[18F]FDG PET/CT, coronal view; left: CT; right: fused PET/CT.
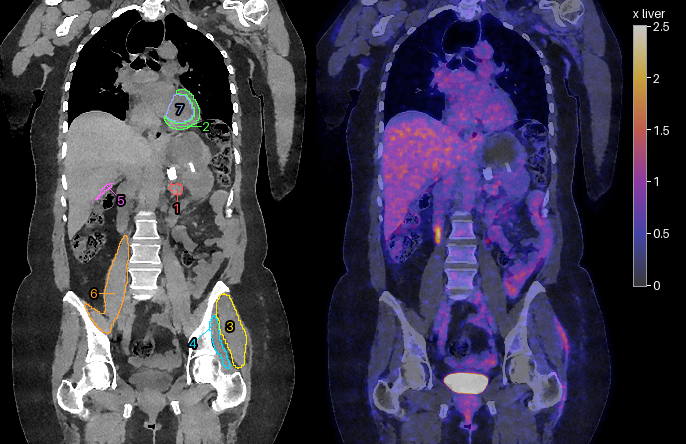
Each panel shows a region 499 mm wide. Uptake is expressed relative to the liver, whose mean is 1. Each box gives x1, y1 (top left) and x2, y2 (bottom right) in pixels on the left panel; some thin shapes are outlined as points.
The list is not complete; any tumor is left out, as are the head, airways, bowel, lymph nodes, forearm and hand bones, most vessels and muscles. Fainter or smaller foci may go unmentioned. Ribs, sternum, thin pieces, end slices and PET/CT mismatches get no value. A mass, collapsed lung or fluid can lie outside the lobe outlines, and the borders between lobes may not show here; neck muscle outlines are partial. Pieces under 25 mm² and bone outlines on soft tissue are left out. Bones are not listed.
The plane lies in the middle of the trunk.
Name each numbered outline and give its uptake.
1: pancreas, mean uptake 0.8 times the liver's
2: myocardium, mean uptake 0.6 times the liver's
3: left gluteus medius, mean uptake 0.3 times the liver's
4: left gluteus minimus, mean uptake 0.3 times the liver's
5: gallbladder
6: right iliopsoas, mean uptake 0.2 times the liver's
7: left ventricle, mean uptake 0.8 times the liver's
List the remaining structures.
Urinary bladder: x1=129 y1=369 x2=171 y2=389; peak over 2.5 x liver, where the scale ends
Liver: x1=65 y1=109 x2=151 y2=238; here 1.0 times the whole liver's mean
Left lower lobe: x1=205 y1=111 x2=232 y2=125
Right lower lobe: x1=67 y1=101 x2=127 y2=123; mean uptake 0.2 times the liver's
Right middle lobe: x1=68 y1=76 x2=127 y2=107; mean uptake 0.2 times the liver's
Left upper lobe: x1=165 y1=14 x2=232 y2=114; mean uptake 0.2 times the liver's
Right upper lobe: x1=71 y1=9 x2=139 y2=80; mean uptake 0.2 times the liver's
Stomach: x1=156 y1=131 x2=211 y2=195; mean uptake 0.3 times the liver's
Left atrium: x1=136 y1=81 x2=174 y2=115; mean uptake 0.8 times the liver's
Right atrium: x1=133 y1=104 x2=154 y2=122; mean uptake 0.9 times the liver's
Aorta: x1=144 y1=159 x2=161 y2=209 and x1=159 y1=43 x2=176 y2=58; mean uptake 0.7 times the liver's
Left iliac vein: x1=152 y1=286 x2=164 y2=304 and outline 168,305 172,310 172,314 179,321 179,332 173,325 173,321 167,309; mean uptake 0.6 times the liver's
Right iliac vein: x1=117 y1=294 x2=130 y2=329; mean uptake 0.7 times the liver's
Inferior vena cava: x1=125 y1=161 x2=139 y2=198 and x1=129 y1=116 x2=146 y2=138; mean uptake 0.8 times the liver's
Portal and splenic vein: x1=169 y1=171 x2=175 y2=178
Pulmonary artery: x1=120 y1=69 x2=155 y2=82 and x1=162 y1=63 x2=175 y2=75; mean uptake 0.9 times the liver's
Right gluteus maximus: x1=68 y1=431 x2=74 y2=440
Right gluteus medius: x1=56 y1=303 x2=78 y2=380; mean uptake 0.2 times the liver's
Right gluteus minimus: outline 81,323 83,323 87,335 86,352 78,372 68,379 68,375 73,370 79,348; mean uptake 0.2 times the liver's
Left iliopsoas: x1=161 y1=241 x2=205 y2=333; mean uptake 0.2 times the liver's
Further areas of uptake in the abdomen or pelvis: x1=120 y1=229 x2=123 y2=242; peak over 2.5 x liver, where the scale ends.